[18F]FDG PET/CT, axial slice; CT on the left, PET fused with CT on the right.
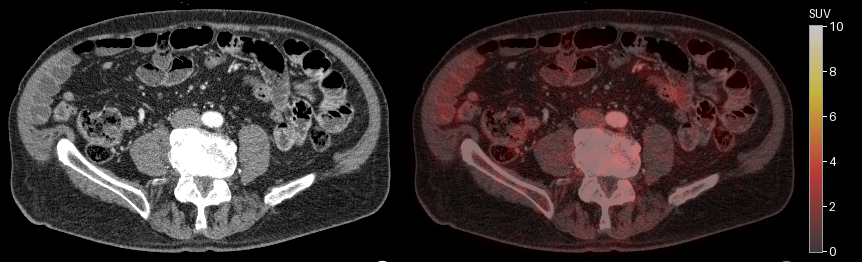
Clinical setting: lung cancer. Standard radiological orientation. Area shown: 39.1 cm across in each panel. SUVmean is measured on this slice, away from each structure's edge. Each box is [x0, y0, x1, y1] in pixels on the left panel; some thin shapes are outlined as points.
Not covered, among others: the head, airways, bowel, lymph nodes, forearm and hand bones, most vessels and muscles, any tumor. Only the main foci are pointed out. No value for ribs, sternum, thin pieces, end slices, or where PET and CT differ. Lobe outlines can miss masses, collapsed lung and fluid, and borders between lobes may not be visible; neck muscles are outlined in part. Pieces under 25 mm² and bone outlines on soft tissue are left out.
Level of the iliac crests.
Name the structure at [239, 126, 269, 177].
Left psoas, SUVmean 0.8.
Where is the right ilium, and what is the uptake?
Outline 62,138 69,140 78,153 100,172 138,189 149,204 147,216 142,216 120,194 62,162 57,153 57,143; SUVmean 1.1.
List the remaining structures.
Right gluteus medius: outline 68,169 120,195 129,207 121,207 79,190 65,177; SUVmean 0.6
Right deep back muscles: [153, 200, 193, 237]; SUVmean 0.8
Left deep back muscles: [210, 198, 261, 236]; SUVmean 0.9
Right psoas: [131, 129, 167, 174]; SUVmean 1.0
Right common iliac artery: [202, 114, 210, 122]
Vertebrae (parts of two levels): [171, 129, 236, 177] and [171, 147, 175, 165] and [174, 175, 192, 199] and [153, 178, 164, 183] and [214, 180, 230, 199] and outline 193,184 204,200 214,186 220,189 223,197 218,203 204,206 204,227 200,228 196,228 199,213 196,204 181,200 182,194; SUVmean 1.5
Inferior vena cava: [174, 109, 200, 123]
Left ilium: outline 310,174 313,174 312,182 292,196 273,205 265,202 265,197 276,187; SUVmean 0.9